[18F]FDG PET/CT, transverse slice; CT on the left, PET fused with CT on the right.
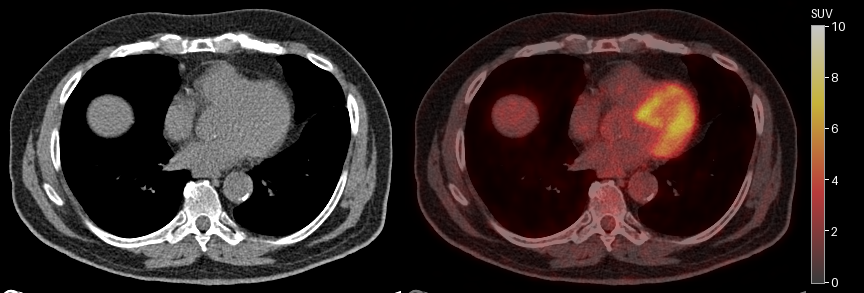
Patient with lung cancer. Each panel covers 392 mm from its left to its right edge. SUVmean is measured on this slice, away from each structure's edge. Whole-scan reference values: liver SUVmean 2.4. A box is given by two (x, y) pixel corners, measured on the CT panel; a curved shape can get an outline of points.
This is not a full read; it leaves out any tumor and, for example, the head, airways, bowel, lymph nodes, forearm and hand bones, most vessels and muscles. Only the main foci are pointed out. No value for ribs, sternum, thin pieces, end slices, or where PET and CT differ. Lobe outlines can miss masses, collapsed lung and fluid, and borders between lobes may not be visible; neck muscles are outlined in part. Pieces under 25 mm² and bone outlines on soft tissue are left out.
Lower chest and upper abdomen.
| Structure | Location | Uptake |
|---|---|---|
| liver | (91, 96)-(127, 109) | - |
| left lower lobe | (234, 107)-(350, 234) | SUVmean about 0.5, well below the liver |
| right lower lobe | (60, 104)-(190, 237) | SUVmean about 0.6, well below the liver |
| right middle lobe | (66, 54)-(179, 133) | SUVmean about 0.5, well below the liver |
| left upper lobe | (278, 54)-(344, 124) | SUVmean about 0.4, well below the liver |
| myocardium | outline (258, 81) (277, 81) (287, 87) (293, 101) (293, 117) (281, 143) (270, 152) (254, 157) (246, 150) (265, 141) (282, 121) (283, 102) (277, 91) (262, 90) (247, 109) (237, 115) (223, 112) (223, 108) | SUVmean about 4.8, well above the liver |
| left atrium | (178, 133)-(245, 170) | SUVmean about 1.9, below the liver |
| right atrium | (162, 93)-(196, 141) | SUVmean about 1.7, below the liver |
| left ventricle | (218, 90)-(282, 149) | SUVmean about 4.4, above the liver |
| right ventricle | (192, 65)-(257, 109) | SUVmean about 1.6, below the liver |
| aorta | (223, 171)-(253, 203) and (195, 113)-(214, 135) | SUVmean about 1.8, below the liver |
| left deep back muscles | (209, 238)-(257, 261) | SUVmean about 0.9 |
| right deep back muscles | (151, 238)-(197, 260) | SUVmean about 1.1 |
| right scapula | (46, 186)-(60, 203) | - |
| sternum | (189, 39)-(214, 51) | - |
| vertebrae (parts of two levels) | (169, 181)-(237, 244) and (195, 236)-(208, 246) | SUVmean about 2.0 |
| right ribs | (109, 45)-(127, 56) and (60, 73)-(79, 103) and (51, 130)-(59, 170) and outline (181, 212) (185, 215) (184, 222) (164, 240) (139, 246) (108, 243) (88, 224) (115, 238) (142, 238) (161, 230) | - |
| left ribs | (270, 44)-(285, 53) and (308, 54)-(331, 70) and (348, 96)-(358, 135) and outline (345, 173) (344, 186) (333, 209) (310, 234) (291, 243) (271, 243) (298, 233) (318, 218) and (221, 213)-(230, 223) and (237, 232)-(242, 238) | - |